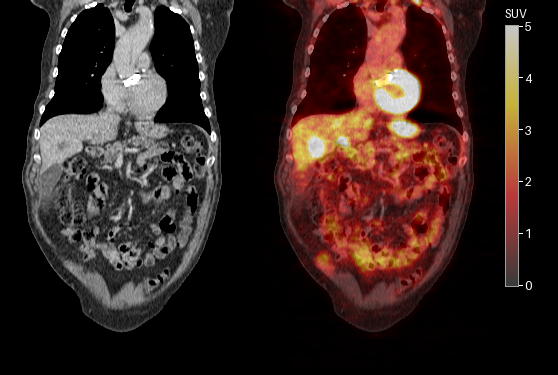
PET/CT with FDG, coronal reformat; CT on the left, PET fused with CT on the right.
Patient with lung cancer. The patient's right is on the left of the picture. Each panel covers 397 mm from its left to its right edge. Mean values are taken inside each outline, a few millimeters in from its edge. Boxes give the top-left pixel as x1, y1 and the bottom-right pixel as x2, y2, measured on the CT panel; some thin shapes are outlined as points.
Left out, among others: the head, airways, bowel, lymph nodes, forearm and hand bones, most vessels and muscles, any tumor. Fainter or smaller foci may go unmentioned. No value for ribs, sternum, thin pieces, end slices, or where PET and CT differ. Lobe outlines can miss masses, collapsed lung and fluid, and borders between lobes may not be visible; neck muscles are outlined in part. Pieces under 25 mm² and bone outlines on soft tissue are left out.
The plane lies in the middle of the trunk.
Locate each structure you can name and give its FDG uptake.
On this slice:
Gallbladder: x1=40 y1=165 x2=61 y2=188; SUVmean 1.8
Liver: x1=40 y1=112 x2=119 y2=173; SUVmean 2.9
Left lower lobe: outline 197,114 204,114 208,122 209,132 201,125 191,121 155,121 156,116 160,116 164,120 170,120 171,118 196,116
Right lower lobe: x1=70 y1=105 x2=98 y2=113
Right middle lobe: x1=40 y1=64 x2=105 y2=125; SUVmean 0.6
Left upper lobe: x1=151 y1=7 x2=203 y2=119; SUVmean 0.5
Right upper lobe: x1=59 y1=4 x2=114 y2=66; SUVmean 0.5
Pancreas: x1=104 y1=137 x2=152 y2=162; SUVmean 2.4
Stomach: x1=136 y1=122 x2=168 y2=138; above SUV 5, the top of the scale
Myocardium: outline 145,71 157,73 166,81 168,96 163,108 155,115 152,117 137,117 128,108 129,88 132,90 133,104 139,111 152,111 163,95 159,81 154,78 141,78 142,73; above SUV 5, the top of the scale
Right atrium: x1=99 y1=64 x2=127 y2=110; SUVmean 2.4
Left ventricle: x1=130 y1=77 x2=162 y2=111; above SUV 5, the top of the scale
Aorta: x1=113 y1=22 x2=152 y2=78; SUVmean 2.0
Inferior vena cava: x1=108 y1=109 x2=114 y2=115
Portal and splenic vein: x1=125 y1=148 x2=138 y2=153 and x1=86 y1=137 x2=91 y2=140
Pulmonary artery: x1=136 y1=52 x2=150 y2=68; SUVmean 2.2
Right ribs: x1=85 y1=2 x2=95 y2=8 and x1=71 y1=15 x2=75 y2=21 and x1=61 y1=28 x2=66 y2=36 and x1=56 y1=45 x2=60 y2=53 and x1=53 y1=67 x2=56 y2=76 and x1=49 y1=90 x2=53 y2=98 and x1=40 y1=107 x2=44 y2=113 and x1=35 y1=129 x2=39 y2=140 and x1=34 y1=156 x2=39 y2=158
Left ribs: x1=169 y1=7 x2=180 y2=14 and x1=189 y1=26 x2=193 y2=33 and x1=194 y1=41 x2=198 y2=50 and x1=195 y1=54 x2=201 y2=63 and x1=199 y1=71 x2=203 y2=80 and x1=200 y1=92 x2=204 y2=98 and x1=204 y1=109 x2=209 y2=117 and x1=211 y1=131 x2=215 y2=141 and x1=207 y1=157 x2=213 y2=164
Further areas of uptake in the abdomen or pelvis: x1=56 y1=137 x2=72 y2=156 and x1=86 y1=137 x2=96 y2=145; highest among them: peak above SUV 5, the top of the scale.